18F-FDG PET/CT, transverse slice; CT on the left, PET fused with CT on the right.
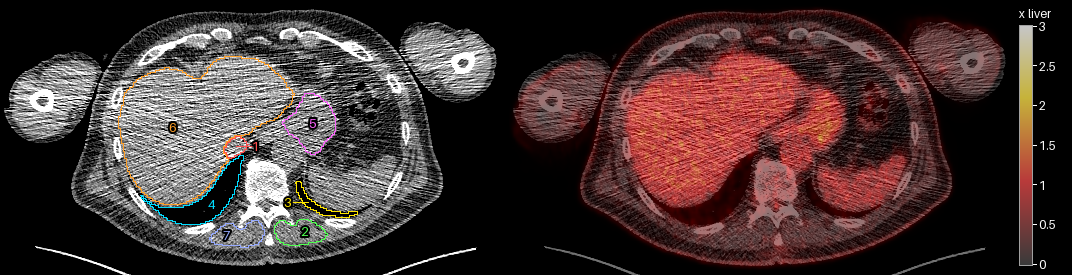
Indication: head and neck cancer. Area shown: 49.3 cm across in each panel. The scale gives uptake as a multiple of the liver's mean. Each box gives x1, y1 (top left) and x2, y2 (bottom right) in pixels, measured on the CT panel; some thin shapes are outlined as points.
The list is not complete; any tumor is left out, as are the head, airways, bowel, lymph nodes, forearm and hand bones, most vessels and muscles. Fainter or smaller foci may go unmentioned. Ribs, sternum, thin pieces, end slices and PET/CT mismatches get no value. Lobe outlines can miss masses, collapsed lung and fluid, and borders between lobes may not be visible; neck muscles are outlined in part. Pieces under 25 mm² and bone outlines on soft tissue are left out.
Lower chest and upper abdomen.
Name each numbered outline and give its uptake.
1: inferior vena cava, mean uptake 0.9 times the liver's
2: left deep back muscles, mean uptake 0.3 times the liver's
3: left lower lobe
4: right lower lobe, mean uptake 0.3 times the liver's
5: stomach, mean uptake 1.1 times the liver's
6: liver, mean uptake on this slice 1.1 times the whole liver's mean
7: right deep back muscles, mean uptake 0.3 times the liver's
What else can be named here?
Spleen: x1=307 y1=155 x2=393 y2=209; mean uptake 0.8 times the liver's
Aorta: x1=270 y1=142 x2=303 y2=171; mean uptake 0.9 times the liver's
Left humerus: x1=450 y1=52 x2=474 y2=73; mean uptake 0.2 times the liver's
Right humerus: x1=29 y1=89 x2=54 y2=112; mean uptake 0.3 times the liver's
Vertebrae (parts of two levels): x1=239 y1=163 x2=293 y2=227 and x1=266 y1=234 x2=271 y2=244; mean uptake 0.6 times the liver's
Right ribs: x1=138 y1=46 x2=165 y2=65 and x1=112 y1=89 x2=122 y2=107 and x1=114 y1=140 x2=120 y2=160 and x1=129 y1=188 x2=151 y2=215 and x1=186 y1=223 x2=214 y2=233
Left ribs: x1=349 y1=44 x2=372 y2=61 and x1=387 y1=75 x2=399 y2=93 and x1=402 y1=123 x2=408 y2=143 and x1=383 y1=173 x2=400 y2=199 and x1=325 y1=219 x2=353 y2=226